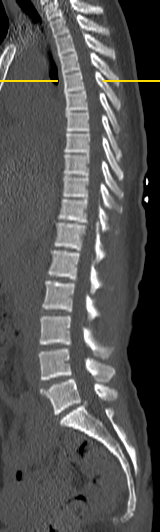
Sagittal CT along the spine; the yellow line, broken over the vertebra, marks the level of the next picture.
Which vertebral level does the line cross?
Level: T5.
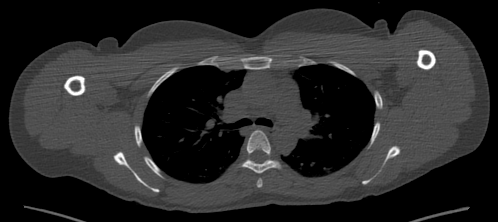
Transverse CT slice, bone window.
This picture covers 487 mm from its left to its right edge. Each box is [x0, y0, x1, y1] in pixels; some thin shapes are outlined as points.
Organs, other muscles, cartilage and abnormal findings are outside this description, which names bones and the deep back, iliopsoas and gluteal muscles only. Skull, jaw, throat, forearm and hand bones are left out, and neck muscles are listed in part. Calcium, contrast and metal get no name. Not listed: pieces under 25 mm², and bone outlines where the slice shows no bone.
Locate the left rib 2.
At [299, 57, 316, 65].
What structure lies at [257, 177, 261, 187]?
Part of T4.
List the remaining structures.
Right rib 5: [145, 157, 164, 178]
Right rib 2: [197, 59, 213, 64]
Left rib 5: [368, 123, 379, 148]
Left humerus: [416, 49, 435, 69]
Left scapula: [362, 145, 399, 184]
Sternum: [238, 56, 274, 69]
Right scapula: [114, 151, 158, 192]
Left rib 4: [376, 93, 382, 108]
Right rib 3: [148, 68, 176, 96]
Right paraspinal muscles: [229, 170, 254, 190]
Right humerus: [64, 75, 85, 95]
Left paraspinal muscles: [265, 171, 290, 190]
Right rib 4: [135, 126, 141, 147]
Left rib 3: [332, 62, 356, 76]
T5: [246, 131, 270, 155] and [237, 159, 282, 172]